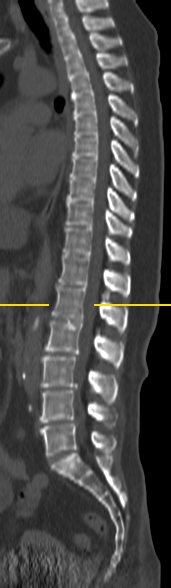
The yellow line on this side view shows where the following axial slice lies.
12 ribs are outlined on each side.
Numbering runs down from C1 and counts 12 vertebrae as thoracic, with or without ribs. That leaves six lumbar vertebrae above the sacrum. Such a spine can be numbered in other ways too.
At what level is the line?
The slice is at L2.
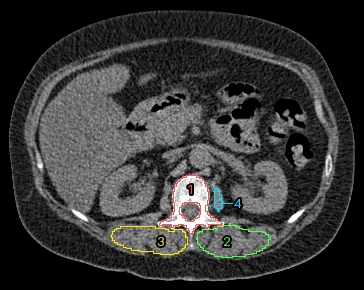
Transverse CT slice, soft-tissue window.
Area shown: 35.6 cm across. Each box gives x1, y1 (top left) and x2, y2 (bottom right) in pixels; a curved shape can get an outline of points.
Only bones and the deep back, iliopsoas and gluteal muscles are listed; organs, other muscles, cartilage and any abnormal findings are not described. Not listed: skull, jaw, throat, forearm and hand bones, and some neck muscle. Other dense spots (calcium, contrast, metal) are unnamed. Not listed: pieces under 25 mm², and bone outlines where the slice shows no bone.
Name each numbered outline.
1: L2 vertebra
2: left deep back muscles
3: right deep back muscles
4: left psoas
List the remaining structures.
Left 11th rib: x1=326 y1=155 x2=332 y2=174
Left 12th rib: x1=290 y1=209 x2=304 y2=220
Right 12th rib: x1=72 y1=209 x2=85 y2=219
Right psoas: x1=160 y1=191 x2=167 y2=208